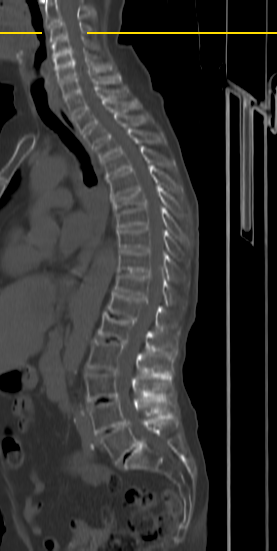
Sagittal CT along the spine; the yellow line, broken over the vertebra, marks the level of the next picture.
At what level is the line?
The line runs through the body of C3.
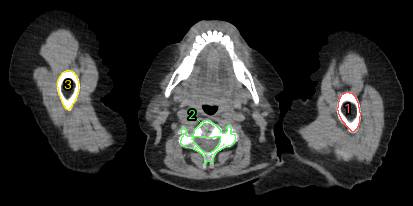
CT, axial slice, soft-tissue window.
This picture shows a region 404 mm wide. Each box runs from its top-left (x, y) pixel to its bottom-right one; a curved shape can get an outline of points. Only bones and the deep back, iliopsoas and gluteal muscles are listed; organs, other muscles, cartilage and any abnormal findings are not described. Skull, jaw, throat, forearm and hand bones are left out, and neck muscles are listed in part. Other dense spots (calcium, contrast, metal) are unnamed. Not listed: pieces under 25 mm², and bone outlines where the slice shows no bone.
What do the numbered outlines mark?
1: left humerus
2: C3 vertebra
3: right humerus